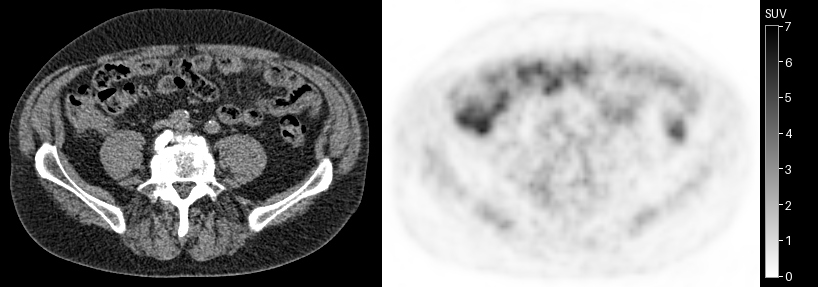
PET/CT with FDG, axial slice; CT on the left, PET in inverted gray scale on the right.
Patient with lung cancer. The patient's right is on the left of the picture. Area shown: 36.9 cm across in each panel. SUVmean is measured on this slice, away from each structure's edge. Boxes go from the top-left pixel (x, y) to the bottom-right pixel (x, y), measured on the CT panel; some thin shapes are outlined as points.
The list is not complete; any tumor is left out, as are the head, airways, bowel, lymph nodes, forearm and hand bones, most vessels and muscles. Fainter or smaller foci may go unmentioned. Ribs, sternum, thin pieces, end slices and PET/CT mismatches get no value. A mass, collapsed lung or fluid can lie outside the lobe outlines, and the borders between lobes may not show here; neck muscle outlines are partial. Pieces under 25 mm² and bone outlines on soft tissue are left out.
Lower abdomen, at the iliac crests.
[{"structure": "left common iliac artery", "location": "(205, 121) to (219, 132)"}, {"structure": "right common iliac artery", "location": "(170, 110) to (188, 122)"}, {"structure": "left common iliac vein", "location": "(172, 123) to (192, 130)"}, {"structure": "right common iliac vein", "location": "(152, 120) to (172, 129)"}, {"structure": "left deep back muscles", "location": "(191, 209) to (244, 257)", "uptake": "SUVmean 0.7"}, {"structure": "right deep back muscles", "location": "(129, 207) to (178, 257)", "uptake": "SUVmean 0.7"}, {"structure": "left gluteus medius", "location": "(279, 200) to (313, 223)"}, {"structure": "right gluteus medius", "location": "outline (42, 183) (53, 184) (70, 193) (96, 212) (107, 228) (95, 228) (69, 214) (43, 191)", "uptake": "SUVmean 0.6"}, {"structure": "left psoas", "location": "(219, 135) to (264, 182)", "uptake": "SUVmean 0.8"}, {"structure": "right psoas", "location": "(102, 130) to (144, 179)", "uptake": "SUVmean 1.0"}, {"structure": "right iliacus", "location": "outline (66, 164) (83, 180) (107, 190) (110, 199) (98, 197) (78, 185)"}, {"structure": "left ilium", "location": "outline (325, 156) (331, 163) (331, 180) (327, 188) (306, 195) (283, 209) (258, 231) (249, 228) (248, 217) (252, 210) (278, 203) (298, 190) (314, 174)", "uptake": "SUVmean 1.4"}, {"structure": "right ilium", "location": "outline (46, 141) (53, 144) (62, 168) (78, 186) (121, 210) (124, 232) (115, 231) (99, 212) (70, 189) (38, 172) (35, 153)", "uptake": "SUVmean 1.5"}, {"structure": "vertebra", "location": "(139, 144) to (222, 236)", "uptake": "SUVmean 1.6"}]
Further areas of uptake in the abdomen or pelvis: (76, 93) to (124, 133), (163, 77) to (178, 93), (136, 68) to (147, 79), (150, 64) to (166, 77), (289, 128) to (299, 136) and (193, 66) to (198, 75); brightest of these: peak SUV 6.1 in this picture.